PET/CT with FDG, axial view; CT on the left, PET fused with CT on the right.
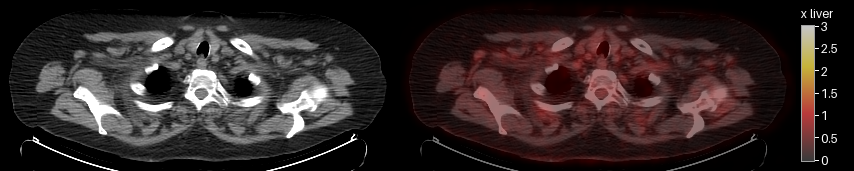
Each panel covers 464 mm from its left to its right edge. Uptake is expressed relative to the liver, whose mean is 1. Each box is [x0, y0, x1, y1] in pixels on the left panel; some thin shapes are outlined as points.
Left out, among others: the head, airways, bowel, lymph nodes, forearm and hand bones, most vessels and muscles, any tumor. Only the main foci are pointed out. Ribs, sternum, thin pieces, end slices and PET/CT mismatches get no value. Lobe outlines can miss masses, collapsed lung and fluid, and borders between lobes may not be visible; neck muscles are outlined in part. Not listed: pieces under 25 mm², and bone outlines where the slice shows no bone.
Lower neck and top of the chest.
| Structure | Location | Uptake |
|---|---|---|
| left upper lobe | [235, 79, 251, 96] | - |
| right upper lobe | [146, 67, 169, 94] | - |
| left thyroid lobe | [209, 36, 219, 54] | - |
| right thyroid lobe | [187, 33, 202, 52] | - |
| left deep back muscles | [202, 104, 223, 123] | mean uptake 0.4 times the liver's |
| right deep back muscles | [171, 101, 195, 123] | mean uptake 0.3 times the liver's |
| left clavicle | [233, 39, 251, 54] | - |
| right clavicle | [152, 38, 171, 51] | - |
| left humerus | [309, 84, 327, 104] | - |
| left scapula | [278, 90, 317, 136] | mean uptake 0.4 times the liver's |
| right scapula | outline 79,87 87,88 119,113 108,112 102,116 101,126 105,133 99,131 88,104 74,96 | mean uptake 0.4 times the liver's |
| vertebrae (parts of two levels) | [193, 70, 216, 82] and outline 193,77 205,85 213,84 215,92 226,104 221,106 211,100 198,109 184,96 | - |
| right ribs | [146, 59, 157, 73] and [184, 76, 190, 83] and [130, 82, 144, 94] and [136, 101, 172, 110] | - |
| left ribs | [249, 74, 259, 84] and [217, 83, 228, 99] and [234, 97, 260, 106] | - |